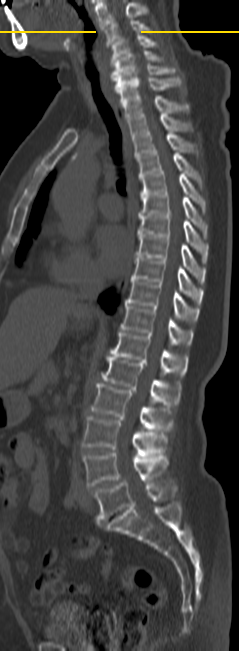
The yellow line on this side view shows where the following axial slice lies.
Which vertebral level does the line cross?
The slice is at C3.
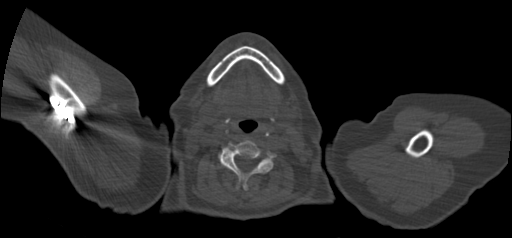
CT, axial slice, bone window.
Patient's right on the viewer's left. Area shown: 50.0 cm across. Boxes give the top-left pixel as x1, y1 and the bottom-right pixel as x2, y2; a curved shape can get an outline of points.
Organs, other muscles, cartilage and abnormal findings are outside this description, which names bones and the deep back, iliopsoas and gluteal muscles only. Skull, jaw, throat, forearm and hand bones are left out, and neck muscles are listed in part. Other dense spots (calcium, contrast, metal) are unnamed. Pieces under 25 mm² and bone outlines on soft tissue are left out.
Labeled structures:
- C3: outline 246,140 256,144 260,153 256,157 234,155 234,163 244,174 267,158 266,152 276,156 271,158 273,166 270,170 247,178 247,190 244,190 242,183 237,188 238,175 223,165 218,157 229,143
- Left humerus: x1=406 y1=129 x2=434 y2=157
- Right humerus: x1=48 y1=74 x2=85 y2=113